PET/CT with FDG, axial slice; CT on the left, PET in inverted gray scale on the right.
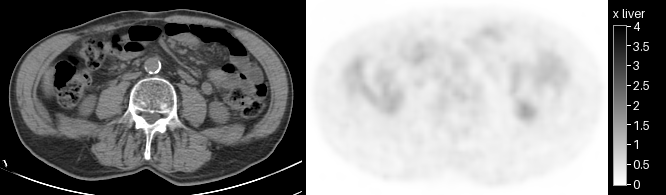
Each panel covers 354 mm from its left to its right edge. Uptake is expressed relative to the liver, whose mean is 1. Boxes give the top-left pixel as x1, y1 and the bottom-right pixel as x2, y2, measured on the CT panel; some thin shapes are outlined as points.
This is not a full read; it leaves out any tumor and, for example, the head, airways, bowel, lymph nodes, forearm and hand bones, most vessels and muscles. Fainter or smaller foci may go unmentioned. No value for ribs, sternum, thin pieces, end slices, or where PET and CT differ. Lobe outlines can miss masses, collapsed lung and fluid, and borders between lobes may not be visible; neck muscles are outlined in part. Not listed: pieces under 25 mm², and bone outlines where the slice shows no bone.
Abdominal level.
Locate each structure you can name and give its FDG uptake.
The left kidney is at x1=209 y1=101 x2=227 y2=122, mean uptake 1.3 times the liver's. Right kidney at x1=79 y1=95 x2=95 y2=114. Liver at x1=43 y1=69 x2=52 y2=94. Aorta x1=144 y1=57 x2=161 y2=72: mean uptake 0.8 times the liver's. Inferior vena cava at x1=127 y1=72 x2=139 y2=77. Left deep back muscles x1=154 y1=133 x2=207 y2=171: mean uptake 0.2 times the liver's. Right deep back muscles x1=93 y1=129 x2=143 y2=167: mean uptake 0.3 times the liver's. Left psoas x1=181 y1=86 x2=204 y2=123: mean uptake 0.2 times the liver's. Right psoas, x1=96 y1=83 x2=125 y2=117, mean uptake 0.3 times the liver's. Vertebra x1=118 y1=78 x2=183 y2=159: mean uptake 0.6 times the liver's.